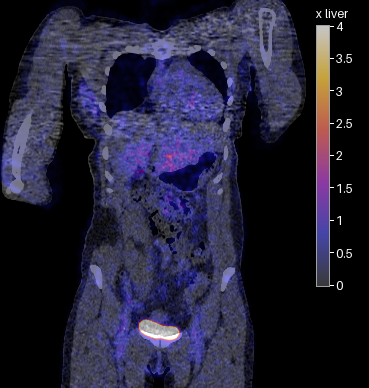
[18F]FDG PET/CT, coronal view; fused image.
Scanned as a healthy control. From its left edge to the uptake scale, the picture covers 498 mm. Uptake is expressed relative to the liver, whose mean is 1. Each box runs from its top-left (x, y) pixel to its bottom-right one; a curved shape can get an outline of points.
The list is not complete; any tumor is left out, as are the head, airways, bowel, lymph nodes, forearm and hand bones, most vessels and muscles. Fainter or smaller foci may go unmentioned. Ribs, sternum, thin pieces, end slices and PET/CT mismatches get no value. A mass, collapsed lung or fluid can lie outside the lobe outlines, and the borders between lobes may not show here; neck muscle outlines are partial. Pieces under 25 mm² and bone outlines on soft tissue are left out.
The plane lies in the front part of the trunk.
Outlined structures:
- Bladder: (150, 329) to (168, 336)
- Liver: (109, 113) to (220, 183); here 0.7 times the whole liver's mean
- Middle lobe of the right lung: (106, 73) to (147, 116); about 0.2 x liver
- Upper lobe of the left lung: outline (198, 53) (207, 54) (220, 66) (226, 81) (225, 96) (227, 100) (222, 96) (217, 86) (192, 65) (189, 59); about 0.1 x liver
- Upper lobe of the right lung: (109, 54) to (154, 77); about 0.2 x liver
- Stomach with its contents: (149, 151) to (217, 192); about 0.5 x liver
- Heart muscle: (194, 79) to (222, 107) and (208, 110) to (218, 113)
- Right atrium: (152, 72) to (156, 80)
- Left ventricle: (203, 89) to (217, 107)
- Right ventricle: (159, 64) to (210, 116); about 0.6 x liver
- Left external iliac or femoral artery: (191, 310) to (197, 328)
- Right external iliac or femoral artery: (124, 306) to (130, 317)
- Left external iliac or femoral vein: (189, 319) to (196, 340)
- Right external iliac or femoral vein: (122, 315) to (130, 334)
- Left gluteus medius: (229, 291) to (240, 315)
- Right gluteus medius: (79, 290) to (87, 314)
- Left gluteus minimus: (227, 281) to (231, 289)
- Right gluteus minimus: (91, 277) to (95, 289) and (94, 293) to (97, 302)
- Left iliopsoas muscle: (198, 281) to (218, 339); about 0.3 x liver
- Right iliopsoas muscle: (102, 286) to (123, 336); about 0.3 x liver
- Left iliac bone: (221, 266) to (234, 290); about 0.5 x liver
- Left pubis: (161, 332) to (180, 347); about 2.5 x liver
- Right pubis: (139, 331) to (158, 346); about 2.2 x liver
- Right iliac bone: (90, 264) to (101, 289); about 0.5 x liver
- Left humerus: (258, 7) to (274, 68); about 0.2 x liver
- Right humerus: (10, 113) to (30, 192); about 0.3 x liver
- Sternum: (151, 38) to (173, 59)
- Right ribs: (125, 45) to (135, 52) and (112, 51) to (119, 58) and (104, 66) to (108, 74) and (101, 85) to (104, 93) and (98, 102) to (104, 110) and (103, 124) to (110, 132) and (102, 146) to (106, 157) and (104, 170) to (110, 179)
- Left ribs: (188, 45) to (200, 52) and (208, 50) to (213, 55) and (221, 61) to (226, 68) and (227, 78) to (231, 85) and (227, 95) to (232, 104) and (224, 119) to (228, 129) and (225, 145) to (226, 157) and (214, 173) to (221, 182)
On PET there is increased uptake at (138, 319) to (179, 339), in or next to the bladder (peak above the display maximum of 4 x liver). The bladder's uptake reaches beyond its CT outline.